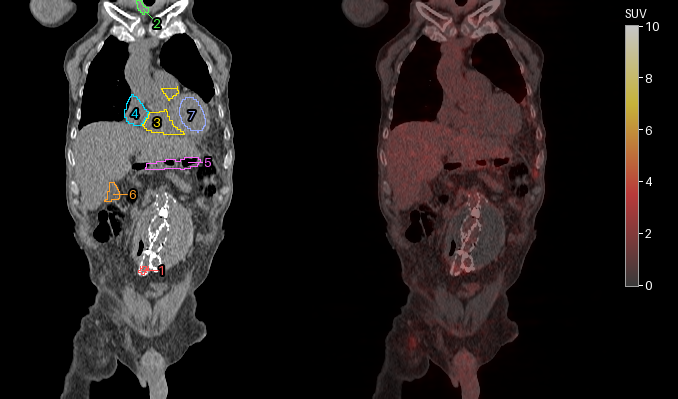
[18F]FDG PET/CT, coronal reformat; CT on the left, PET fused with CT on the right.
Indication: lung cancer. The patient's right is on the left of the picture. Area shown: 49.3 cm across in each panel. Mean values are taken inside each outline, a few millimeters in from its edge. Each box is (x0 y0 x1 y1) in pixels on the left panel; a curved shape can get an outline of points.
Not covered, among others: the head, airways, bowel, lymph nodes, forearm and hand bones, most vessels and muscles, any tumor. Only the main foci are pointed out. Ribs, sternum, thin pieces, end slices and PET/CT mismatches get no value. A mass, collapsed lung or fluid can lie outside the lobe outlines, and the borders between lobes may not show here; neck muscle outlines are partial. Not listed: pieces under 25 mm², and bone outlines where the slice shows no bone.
The plane lies in the front part of the trunk.
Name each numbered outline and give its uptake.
1: right iliac artery
2: right thyroid lobe
3: right ventricle, SUVmean about 0.9
4: right atrium, SUVmean about 0.9
5: stomach, SUVmean about 1.1
6: gallbladder, SUVmean about 0.8
7: left ventricle, SUVmean about 0.7
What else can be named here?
Liver: (74 122 198 209); SUVmean about 1.2
Right middle lobe: (79 92 129 126); SUVmean about 0.3
Left upper lobe: (160 34 214 102); SUVmean about 0.2
Right upper lobe: (83 36 129 95); SUVmean about 0.2
Left thyroid lobe: (149 0 164 12)
Myocardium: outline 179,92 194,92 206,103 210,116 210,126 205,134 201,136 187,134 174,125 173,120 170,119 167,110 168,101; SUVmean about 0.8
Aorta: (124 49 158 104); SUVmean about 1.0
Portal and splenic vein: (130 152 137 156)
Pulmonary artery: (152 69 177 87); SUVmean about 0.8
Left clavicle: (155 0 186 29); SUVmean about 0.9
Right clavicle: (104 2 138 33); SUVmean about 0.9
Sternum: (149 26 163 36) and (135 28 143 36)
Right ribs: (98 43 102 50) and (85 64 89 72) and (80 86 82 96) and (77 111 80 119) and (71 129 75 138) and (68 152 73 164)
Left ribs: (180 22 184 29) and (195 41 199 48) and (207 64 210 72) and (215 84 217 95) and (218 107 222 117) and (224 129 228 138)